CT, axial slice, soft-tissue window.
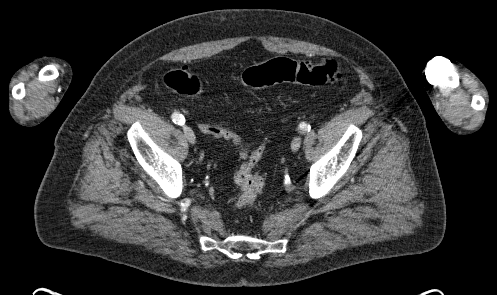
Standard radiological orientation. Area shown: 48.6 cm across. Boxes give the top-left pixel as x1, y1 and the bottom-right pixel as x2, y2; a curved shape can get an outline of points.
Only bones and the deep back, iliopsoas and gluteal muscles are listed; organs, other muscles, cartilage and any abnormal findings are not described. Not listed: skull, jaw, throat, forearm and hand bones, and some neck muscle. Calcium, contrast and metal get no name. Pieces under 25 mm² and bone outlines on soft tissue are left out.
Pelvis.
Anatomy:
Left ilium: x1=309 y1=124 x2=361 y2=198
Right ilium: x1=128 y1=124 x2=181 y2=197
Sacrum: x1=200 y1=236 x2=287 y2=258
Left gluteus maximus: x1=288 y1=207 x2=416 y2=263
Right gluteus maximus: x1=71 y1=202 x2=199 y2=263
Left gluteus medius: x1=326 y1=133 x2=413 y2=212
Right gluteus medius: x1=80 y1=141 x2=162 y2=209
Left gluteus minimus: outline 370,128 381,131 372,157 347,183 337,186 359,155 363,136
Right gluteus minimus: outline 109,127 121,131 131,153 159,190 151,189 126,169 106,140 105,131
Left iliopsoas: x1=303 y1=107 x2=367 y2=158
Right iliopsoas: x1=117 y1=108 x2=185 y2=158